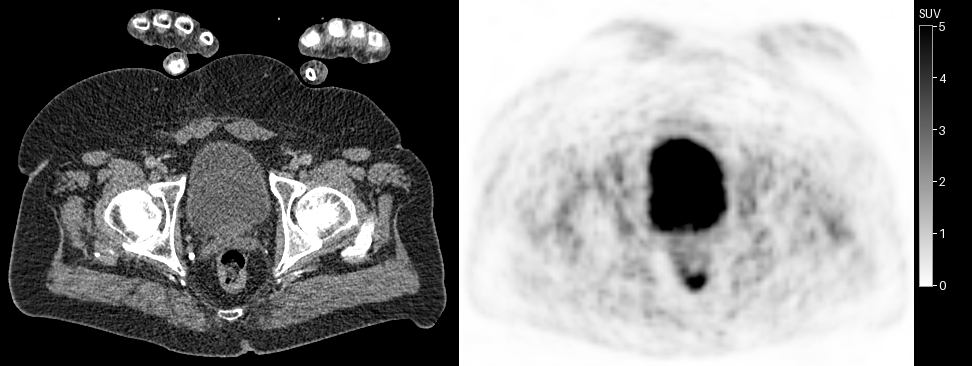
FDG PET/CT, transverse slice; left: CT; right: PET, darker meaning more uptake.
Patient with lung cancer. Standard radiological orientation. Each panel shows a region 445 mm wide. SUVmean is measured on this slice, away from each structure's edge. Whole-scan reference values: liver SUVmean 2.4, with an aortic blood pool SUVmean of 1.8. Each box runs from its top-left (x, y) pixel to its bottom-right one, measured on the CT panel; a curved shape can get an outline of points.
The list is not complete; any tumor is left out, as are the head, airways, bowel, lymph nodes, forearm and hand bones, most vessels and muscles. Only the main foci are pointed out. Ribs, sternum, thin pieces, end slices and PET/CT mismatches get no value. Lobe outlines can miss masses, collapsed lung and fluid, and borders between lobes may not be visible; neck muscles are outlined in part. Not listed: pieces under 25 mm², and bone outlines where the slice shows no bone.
The slice passes through the pelvis.
Structures:
- Urinary bladder: (187, 142) to (269, 232); peak above SUV 5, the top of the scale
- Left femoral artery: (300, 155) to (312, 164)
- Right femoral artery: (145, 158) to (156, 167)
- Left femoral vein: (289, 158) to (299, 171)
- Right femoral vein: (157, 162) to (167, 172)
- Left gluteus maximus: (259, 256) to (413, 326); SUVmean 0.7
- Right gluteus maximus: (54, 267) to (204, 329); SUVmean 0.8
- Right gluteus medius: (63, 215) to (98, 260); SUVmean 1.2
- Right gluteus minimus: (91, 228) to (104, 246)
- Left iliopsoas: (309, 161) to (352, 191); SUVmean 1.1
- Right iliopsoas: (108, 159) to (144, 181); SUVmean 1.3
- Left hip bone around the acetabulum: outline (269, 173) (305, 185) (304, 192) (291, 201) (290, 217) (321, 239) (318, 249) (303, 255) (279, 275) (274, 272) (283, 255) (285, 232) (282, 207) (269, 186); SUVmean 1.6
- Right hip bone around the acetabulum: (126, 176) to (185, 275); SUVmean 1.3
- Coccyx or lowest sacrum: (219, 309) to (241, 320)
- Left femur: (296, 186) to (374, 259); SUVmean 1.1
- Right femur: (104, 189) to (160, 245); SUVmean 1.0
There is also increased uptake at (227, 274) to (245, 288) (peak above SUV 5, the top of the scale), outside the named organs.